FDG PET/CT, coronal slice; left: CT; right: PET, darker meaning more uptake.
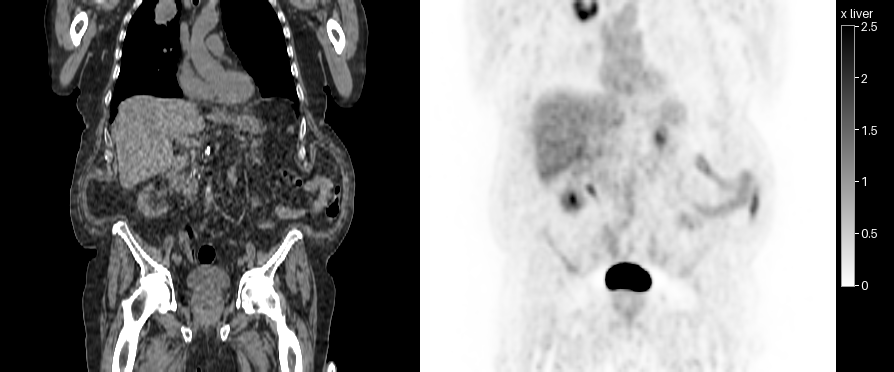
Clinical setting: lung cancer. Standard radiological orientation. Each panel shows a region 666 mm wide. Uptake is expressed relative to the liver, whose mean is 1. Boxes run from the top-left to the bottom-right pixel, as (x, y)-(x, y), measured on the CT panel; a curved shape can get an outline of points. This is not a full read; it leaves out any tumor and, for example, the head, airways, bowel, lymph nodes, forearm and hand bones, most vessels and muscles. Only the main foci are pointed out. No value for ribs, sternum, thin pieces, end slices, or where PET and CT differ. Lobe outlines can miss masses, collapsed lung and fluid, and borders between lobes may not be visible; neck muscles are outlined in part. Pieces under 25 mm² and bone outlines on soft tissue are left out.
The plane lies in the middle of the trunk.
Bladder, (187, 269)-(229, 293), peak above the display maximum of 2.5 x liver. The left kidney is at (251, 200)-(259, 205). Right kidney (137, 184)-(167, 218): about 0.9 x liver. Liver, (113, 94)-(204, 190), here 1.1 times the whole liver's mean. Lower lobe of the left lung, outline (281, 75) (291, 75) (298, 100) (297, 115) (295, 99) (290, 99) (289, 96) (262, 96) (261, 91) (264, 91) (268, 84) (271, 84) (276, 78) (280, 78), about 0.1 x liver. The lower lobe of the right lung is at outline (141, 84) (152, 84) (153, 88) (179, 88) (181, 96) (155, 96) (154, 93) (132, 93) (131, 96) (125, 96) (124, 99) (119, 100) (115, 106) (116, 112) (111, 121) (111, 106) (115, 91) (123, 91) (124, 88) (140, 88). The middle lobe of the right lung is at (115, 41)-(179, 90), about 0.2 x liver. The upper lobe of the left lung is at (221, 0)-(290, 90), about 0.2 x liver. The upper lobe of the right lung is at (125, 0)-(179, 46) and (164, 0)-(170, 5) and (178, 0)-(180, 8), about 0.2 x liver. Pancreas, (244, 141)-(262, 162), about 0.5 x liver. The spleen is at (288, 128)-(292, 133). The stomach with its contents is at (214, 109)-(266, 133), about 0.6 x liver. Heart muscle: outline (226, 69) (240, 69) (241, 72) (248, 72) (254, 81) (255, 90) (252, 99) (249, 99) (248, 102) (240, 102) (239, 105) (228, 105) (227, 102) (221, 102) (220, 99) (217, 99) (213, 84) (228, 100) (242, 100) (243, 97) (248, 96) (250, 90) (249, 81) (245, 77) (242, 77) (241, 74) (226, 74). Right atrium, (177, 63)-(211, 102), about 0.8 x liver. Left ventricle, (213, 72)-(249, 99), about 0.6 x liver. Right ventricle: (208, 91)-(215, 99). Aorta (190, 13)-(218, 77) and (205, 181)-(212, 208): about 0.8 x liver. Left iliac artery at (243, 256)-(246, 258). Right iliac artery: (172, 253)-(176, 258). Left iliac vein: (237, 259)-(243, 265). Right iliac vein: (174, 256)-(180, 265). IVC: (190, 103)-(195, 105). Portal or splenic vein: (171, 134)-(199, 146) and (239, 138)-(244, 140). The pulmonary artery is at (205, 34)-(223, 55), about 0.7 x liver. The left gluteus medius is at (298, 256)-(308, 280), about 0.2 x liver. The right gluteus medius is at (108, 247)-(119, 290), about 0.3 x liver. Left gluteus minimus (282, 247)-(299, 287): about 0.2 x liver. Right gluteus minimus, (118, 238)-(134, 287), about 0.3 x liver. Left iliopsoas muscle, (246, 238)-(283, 268), about 0.3 x liver. Right iliopsoas muscle (134, 234)-(171, 268): about 0.4 x liver. Left iliac bone and acetabulum outline (294, 228) (296, 231) (300, 231) (301, 237) (291, 244) (283, 256) (282, 262) (278, 263) (271, 278) (271, 287) (267, 287) (266, 283) (254, 283) (253, 287) (249, 287) (248, 290) (244, 291) (243, 299) (248, 312) (242, 305) (237, 308) (239, 284) (245, 272) (251, 272) (252, 269) (262, 269) (263, 266) (266, 266) (269, 259) (275, 256) (283, 246) (289, 231) (293, 231): about 0.3 x liver. Left ischiopubic ramus and ischium: (220, 325)-(229, 340). Right iliac bone and acetabulum, outline (116, 222) (125, 222) (137, 246) (143, 250) (146, 256) (153, 259) (154, 263) (169, 272) (175, 308) (166, 308) (165, 312) (167, 297) (161, 287) (155, 287) (154, 283) (151, 283) (150, 287) (143, 287) (141, 283) (141, 266) (138, 259) (135, 258) (121, 234) (113, 233), about 0.5 x liver. The right ischium is at (181, 325)-(190, 340). Left femur, outline (250, 278) (260, 278) (265, 284) (271, 284) (277, 294) (284, 324) (295, 334) (301, 353) (301, 371) (281, 371) (277, 322) (273, 321) (271, 316) (266, 315) (265, 312) (246, 312) (242, 291), about 0.1 x liver. Right femur, (112, 281)-(169, 371), about 0.2 x liver. Left humerus, (327, 19)-(344, 52), about 0.3 x liver. Right humerus (70, 13)-(87, 46): about 0.3 x liver. The right scapula is at (98, 0)-(103, 2). The right ribs are at (134, 0)-(141, 8) and (124, 16)-(130, 24) and (120, 31)-(125, 40) and (116, 50)-(120, 58) and (114, 66)-(119, 77) and (105, 91)-(109, 102) and (105, 128)-(110, 143). The left ribs are at (269, 0)-(275, 5) and (278, 13)-(284, 21) and (284, 28)-(289, 37) and (288, 47)-(292, 55) and (291, 66)-(296, 77) and (296, 84)-(302, 99) and (301, 119)-(305, 140).
On PET there is increased uptake at (150, 194)-(154, 202), in or next to the right kidney (peak above the display maximum of 2.5 x liver).
There is a focus of increased uptake in the chest, right of the midline, next to the upper lobe of the right lung (peak above the display maximum of 2.5 x liver), at (154, 0)-(177, 21).